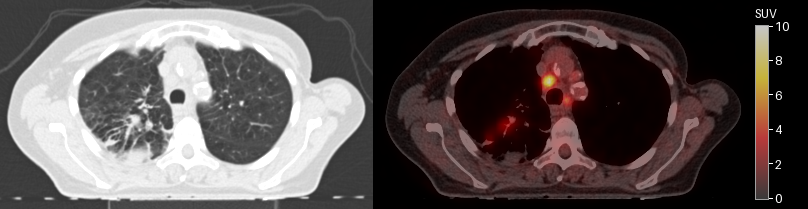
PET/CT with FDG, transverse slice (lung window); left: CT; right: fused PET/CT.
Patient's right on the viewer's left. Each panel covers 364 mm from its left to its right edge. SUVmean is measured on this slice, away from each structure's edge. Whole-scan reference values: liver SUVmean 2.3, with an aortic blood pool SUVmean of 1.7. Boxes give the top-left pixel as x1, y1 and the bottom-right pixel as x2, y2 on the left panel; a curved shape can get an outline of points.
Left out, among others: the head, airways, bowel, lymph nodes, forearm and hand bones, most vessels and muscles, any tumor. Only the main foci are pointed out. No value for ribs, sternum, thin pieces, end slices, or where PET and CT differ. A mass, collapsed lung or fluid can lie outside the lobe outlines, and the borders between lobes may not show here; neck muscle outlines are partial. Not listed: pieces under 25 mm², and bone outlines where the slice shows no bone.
The slice passes through the chest.
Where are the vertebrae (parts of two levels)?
At x1=175 y1=117 x2=200 y2=136 and x1=157 y1=134 x2=217 y2=168.
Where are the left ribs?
At x1=209 y1=26 x2=239 y2=48 and x1=255 y1=45 x2=271 y2=59 and x1=286 y1=69 x2=294 y2=84 and x1=290 y1=103 x2=299 y2=125 and x1=250 y1=149 x2=277 y2=168.
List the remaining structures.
Sternum: x1=153 y1=21 x2=211 y2=43
Left deep back muscles: x1=189 y1=166 x2=219 y2=182; SUVmean 1.0
Right deep back muscles: x1=152 y1=163 x2=182 y2=181; SUVmean 0.9
Left upper lobe: x1=195 y1=43 x2=291 y2=147; SUVmean 0.3, well below the liver
Right scapula: outline 51,123 63,125 70,151 107,186 98,186 93,176 72,157 65,146 64,136 49,128
Right upper lobe: x1=78 y1=48 x2=172 y2=161; SUVmean 0.5 away from the focus, well below the liver
Right ribs: x1=137 y1=30 x2=155 y2=46 and x1=98 y1=45 x2=116 y2=59 and x1=73 y1=71 x2=83 y2=84 and x1=70 y1=97 x2=77 y2=115 and x1=83 y1=131 x2=100 y2=156 and x1=169 y1=140 x2=173 y2=150
Left scapula: outline 316,118 320,119 320,124 309,133 304,149 283,171 279,181 261,187 261,183 275,175 301,149 305,140 307,122
Left lower lobe: x1=203 y1=133 x2=269 y2=164; SUVmean 0.4, well below the liver
A focus of increased uptake lies in the chest, near the midline, next to the right upper lobe, at x1=163 y1=72 x2=180 y2=89; peak SUV 9.5 in this picture. There is a focus of increased uptake in the chest, near the midline, next to the left upper lobe (peak SUV 4.8 in this picture), at x1=186 y1=95 x2=194 y2=105. Focal uptake at the edge of the right upper lobe, at x1=125 y1=121 x2=134 y2=128: peak SUV 3.6 in this picture.